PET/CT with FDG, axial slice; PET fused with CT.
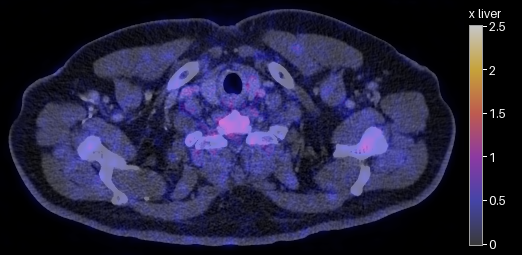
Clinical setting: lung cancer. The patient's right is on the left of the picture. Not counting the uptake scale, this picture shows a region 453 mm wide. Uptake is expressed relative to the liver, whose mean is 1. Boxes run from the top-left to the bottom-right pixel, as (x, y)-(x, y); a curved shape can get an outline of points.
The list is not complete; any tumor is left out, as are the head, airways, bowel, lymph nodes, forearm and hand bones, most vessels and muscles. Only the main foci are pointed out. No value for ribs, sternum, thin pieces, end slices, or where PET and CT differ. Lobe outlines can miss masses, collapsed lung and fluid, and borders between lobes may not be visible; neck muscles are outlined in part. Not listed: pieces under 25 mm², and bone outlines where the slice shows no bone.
The slice passes through the thoracic inlet.
Anatomy and uptake:
Left thyroid lobe: (248, 77)-(260, 99)
Right thyroid lobe: (202, 78)-(219, 104); mean uptake 0.5 times the liver's
Left deep back muscles: (245, 147)-(274, 181); mean uptake 0.4 times the liver's
Right deep back muscles: (199, 151)-(230, 183); mean uptake 0.4 times the liver's
Left clavicle: (267, 62)-(294, 89); mean uptake 0.2 times the liver's
Right clavicle: (167, 61)-(199, 90); mean uptake 0.4 times the liver's
Left scapula: outline (371, 127) (384, 133) (387, 145) (381, 153) (367, 158) (368, 179) (360, 193) (354, 194) (350, 190) (358, 177) (359, 166) (353, 159) (335, 155) (336, 147) (338, 144) (356, 144); mean uptake 0.6 times the liver's
Right scapula: outline (88, 136) (97, 137) (107, 149) (124, 156) (125, 163) (134, 168) (118, 170) (112, 175) (114, 185) (127, 198) (125, 202) (117, 204) (112, 201) (112, 191) (100, 178) (100, 164) (84, 159) (78, 153) (79, 143); mean uptake 0.4 times the liver's
Vertebrae (parts of two levels): (219, 111)-(249, 132) and (247, 131)-(275, 144) and (196, 136)-(226, 149); mean uptake 0.5 times the liver's
Right rib: (185, 131)-(202, 146)
Left rib: (270, 125)-(286, 138)